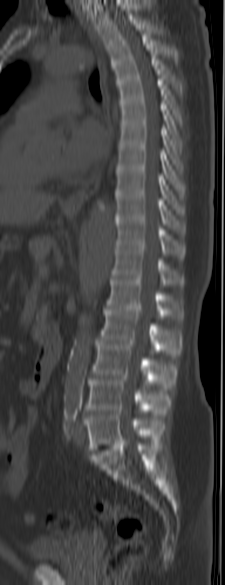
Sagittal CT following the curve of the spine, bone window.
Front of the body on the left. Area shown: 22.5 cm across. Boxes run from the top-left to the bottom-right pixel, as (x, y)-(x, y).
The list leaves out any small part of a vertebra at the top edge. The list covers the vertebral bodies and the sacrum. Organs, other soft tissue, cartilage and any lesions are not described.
Vertebral levels from the top down:
- T1: (90, 5)-(108, 25)
- T2: (102, 24)-(119, 44)
- T3: (109, 44)-(130, 64)
- T4: (115, 63)-(137, 81)
- T5: (121, 80)-(142, 100)
- T6: (122, 105)-(145, 124)
- T7: (121, 125)-(145, 144)
- T8: (118, 150)-(145, 169)
- T9: (117, 173)-(144, 194)
- T10: (117, 198)-(144, 219)
- T11: (118, 225)-(144, 244)
- T12: (115, 255)-(141, 275)
- L1: (110, 280)-(140, 309)
- L2: (104, 310)-(136, 339)
- L3: (94, 345)-(130, 374)
- L4: (88, 380)-(122, 409)
- L5: (88, 415)-(120, 445)
- Sacrum and coccyx: (90, 440)-(176, 559)